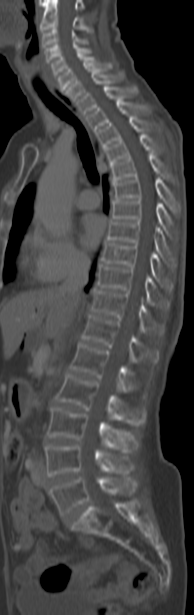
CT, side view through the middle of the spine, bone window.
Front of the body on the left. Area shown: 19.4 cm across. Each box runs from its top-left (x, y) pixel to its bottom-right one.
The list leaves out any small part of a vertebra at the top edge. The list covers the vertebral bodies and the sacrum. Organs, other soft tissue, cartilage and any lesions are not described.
Vertebral levels from the top down:
C2: (40, 0) to (57, 32) (cut by the top edge)
C3: (42, 32) to (57, 44)
C4: (45, 48) to (58, 58)
C5: (51, 57) to (67, 74)
C6: (58, 72) to (73, 85)
C7: (68, 83) to (82, 96)
T1: (78, 96) to (94, 111)
T2: (89, 112) to (105, 126)
T3: (98, 126) to (117, 143)
T4: (106, 144) to (128, 162)
T5: (112, 162) to (135, 179)
T6: (115, 180) to (139, 197)
T7: (112, 201) to (140, 218)
T8: (107, 223) to (138, 242)
T9: (102, 243) to (136, 265)
T10: (98, 267) to (133, 290)
T11: (93, 292) to (127, 316)
T12: (84, 318) to (117, 345)
L1: (73, 347) to (107, 375)
L2: (57, 378) to (96, 407)
L3: (49, 408) to (86, 437)
L4: (46, 446) to (80, 473)
L5: (52, 480) to (87, 512)
Sacrum and coccyx: (70, 501) to (170, 593)